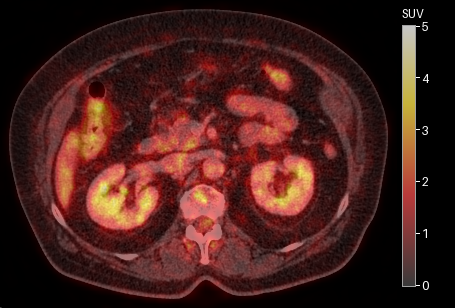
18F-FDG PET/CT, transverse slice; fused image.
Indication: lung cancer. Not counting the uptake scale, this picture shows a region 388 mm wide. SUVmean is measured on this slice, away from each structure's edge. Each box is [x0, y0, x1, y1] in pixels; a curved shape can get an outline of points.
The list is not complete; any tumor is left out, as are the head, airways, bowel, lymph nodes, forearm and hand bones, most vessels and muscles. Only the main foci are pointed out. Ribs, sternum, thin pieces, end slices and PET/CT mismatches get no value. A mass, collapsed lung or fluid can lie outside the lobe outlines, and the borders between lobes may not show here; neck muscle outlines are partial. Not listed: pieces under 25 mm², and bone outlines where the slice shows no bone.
Abdominal level.
Outlined structures:
Left kidney: [252, 155, 314, 215]; SUVmean about 2.4
Right kidney: [85, 164, 157, 229]; SUVmean about 2.7
Liver: [55, 132, 77, 207]; SUVmean about 2.3
Pancreas: [159, 118, 203, 149]; SUVmean about 1.7
Stomach: [202, 68, 218, 80]
Aorta: [202, 158, 223, 178]; SUVmean about 2.0
Inferior vena cava: [161, 153, 189, 171]; SUVmean about 2.1
Left deep back muscles: [212, 236, 274, 275]; SUVmean about 0.7
Right deep back muscles: [135, 241, 197, 277]; SUVmean about 0.9
Vertebrae (parts of two levels): [180, 184, 224, 219] and [213, 224, 221, 237] and [183, 226, 193, 239] and outline 213,230 215,230 218,239 210,240 207,244 209,262 203,263 200,260 202,259 202,250 199,243 190,239 190,235 195,232 204,237 206,233; SUVmean about 2.2
Right ribs: [52, 202, 66, 226] and [115, 253, 137, 258]
Left ribs: [338, 193, 348, 215] and [281, 241, 303, 251]
Increased uptake in or close to the right kidney lies at [102, 186, 106, 191]; peak SUV 4.5 in this picture.